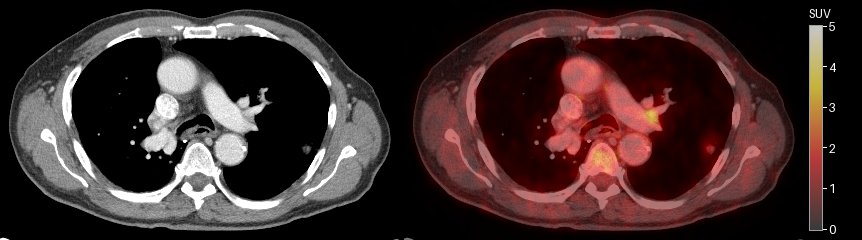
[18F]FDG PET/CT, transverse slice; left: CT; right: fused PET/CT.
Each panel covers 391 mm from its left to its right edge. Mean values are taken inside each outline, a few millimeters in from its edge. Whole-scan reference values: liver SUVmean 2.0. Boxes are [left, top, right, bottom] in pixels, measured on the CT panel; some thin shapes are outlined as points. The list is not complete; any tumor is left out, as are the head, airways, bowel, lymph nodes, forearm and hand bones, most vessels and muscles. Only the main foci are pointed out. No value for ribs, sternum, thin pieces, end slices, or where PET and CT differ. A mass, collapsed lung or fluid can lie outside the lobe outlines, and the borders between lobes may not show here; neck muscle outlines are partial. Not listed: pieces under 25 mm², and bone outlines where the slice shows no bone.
Thoracic level.
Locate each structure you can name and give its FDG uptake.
Anatomy and uptake:
Lower lobe of the left lung: [224, 163, 296, 199]; mean SUV 0.5, well below the liver
Lower lobe of the right lung: [84, 145, 185, 191] and [100, 146, 117, 153]; mean SUV 0.7, well below the liver
Upper lobe of the left lung: [177, 37, 328, 179]; mean SUV 0.4, well below the liver
Upper lobe of the right lung: [72, 38, 160, 167]; mean SUV 0.4, well below the liver
Aorta: [158, 58, 196, 93] and [215, 134, 245, 165]; mean SUV 1.4, below the liver
Pulmonary artery: [204, 83, 249, 131]; mean SUV 1.6, below the liver
Left paraspinal muscles: [203, 195, 234, 216]; mean SUV 1.0
Right paraspinal muscles: [161, 194, 191, 213]; mean SUV 0.8
Left scapula: outline 346,146 351,146 355,153 341,159 334,173 325,182 304,194 306,190 315,187 332,172 342,150
Right scapula: outline 44,129 48,129 53,134 57,152 66,167 81,177 86,185 62,165 54,146 41,137
Sternum: [183, 26, 215, 37]
Vertebrae (parts of two levels): [180, 143, 216, 176] and [183, 183, 191, 188] and [206, 185, 213, 188] and [181, 188, 214, 202]; mean SUV 2.3
Right ribs: [107, 29, 139, 47] and [64, 68, 80, 97] and [63, 97, 71, 124] and [75, 141, 94, 177] and outline 177,167 182,175 181,180 158,201 132,201 117,196 112,191 129,194 159,191 175,179
Left ribs: [261, 29, 279, 39] and [314, 63, 330, 85] and [327, 105, 334, 128] and [301, 149, 323, 184] and outline 218,170 220,183 235,198 249,202 279,201 271,207 244,207 236,204 215,182 214,176